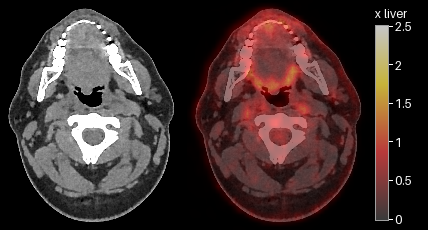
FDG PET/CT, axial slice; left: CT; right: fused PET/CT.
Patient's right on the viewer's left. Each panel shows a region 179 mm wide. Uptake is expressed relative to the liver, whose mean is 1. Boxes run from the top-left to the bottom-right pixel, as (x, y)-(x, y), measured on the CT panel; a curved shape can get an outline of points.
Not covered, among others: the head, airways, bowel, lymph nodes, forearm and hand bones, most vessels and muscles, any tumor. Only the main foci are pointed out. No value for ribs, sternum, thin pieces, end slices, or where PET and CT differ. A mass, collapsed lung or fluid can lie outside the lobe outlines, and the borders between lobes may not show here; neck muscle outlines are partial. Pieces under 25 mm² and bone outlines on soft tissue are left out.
Level of the upper cervical spine.
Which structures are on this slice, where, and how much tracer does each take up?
Cervical vertebra: (68, 114)-(121, 164); mean uptake 0.6 times the liver's